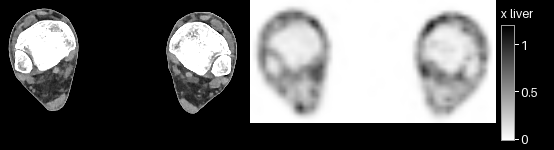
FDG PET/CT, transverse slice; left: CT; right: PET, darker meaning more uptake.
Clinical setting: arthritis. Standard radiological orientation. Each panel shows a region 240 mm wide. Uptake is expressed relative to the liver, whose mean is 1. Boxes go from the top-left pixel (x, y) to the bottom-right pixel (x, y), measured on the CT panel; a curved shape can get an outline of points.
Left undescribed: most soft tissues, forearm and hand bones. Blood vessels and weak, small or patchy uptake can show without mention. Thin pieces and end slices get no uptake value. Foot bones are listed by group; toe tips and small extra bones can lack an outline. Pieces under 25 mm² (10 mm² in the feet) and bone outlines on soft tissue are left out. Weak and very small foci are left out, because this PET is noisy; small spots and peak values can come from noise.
Ankle or foot level.
The left fibula is at (211, 55) to (231, 76), about 0.2 x liver. Right fibula, (14, 49) to (33, 73), about 0.2 x liver. Left tibia (171, 21) to (230, 74): about 0.1 x liver. The right tibia is at (16, 20) to (75, 70), about 0.1 x liver.